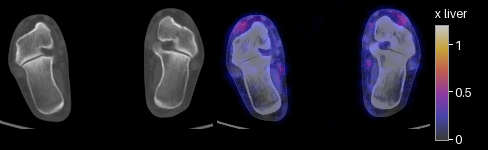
[18F]FDG PET/CT, transverse slice (bone window); left: CT; right: fused PET/CT.
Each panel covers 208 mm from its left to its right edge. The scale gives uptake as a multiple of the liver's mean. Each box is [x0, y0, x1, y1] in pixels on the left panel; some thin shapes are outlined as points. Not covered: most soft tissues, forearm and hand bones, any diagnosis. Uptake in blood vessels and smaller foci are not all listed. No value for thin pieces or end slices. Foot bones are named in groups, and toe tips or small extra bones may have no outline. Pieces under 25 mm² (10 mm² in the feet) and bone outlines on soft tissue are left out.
Ankle or foot level.
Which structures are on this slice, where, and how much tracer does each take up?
[{"structure": "left tarsal bones", "location": "[153, 16, 196, 108]", "uptake": "about 0.1 x liver"}, {"structure": "right tarsal bones", "location": "[15, 22, 63, 114]", "uptake": "about 0.1 x liver"}]